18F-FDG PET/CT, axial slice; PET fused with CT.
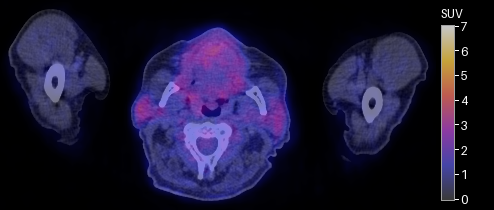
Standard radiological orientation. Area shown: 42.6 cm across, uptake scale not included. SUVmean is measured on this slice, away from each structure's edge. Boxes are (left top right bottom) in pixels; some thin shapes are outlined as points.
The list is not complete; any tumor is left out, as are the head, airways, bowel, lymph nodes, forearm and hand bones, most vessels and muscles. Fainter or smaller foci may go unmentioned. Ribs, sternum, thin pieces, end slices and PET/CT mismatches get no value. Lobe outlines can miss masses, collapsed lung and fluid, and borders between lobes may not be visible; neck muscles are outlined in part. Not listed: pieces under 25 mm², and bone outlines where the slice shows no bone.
Level of the upper cervical spine.
Anatomy and uptake:
Left humerus: (362 87 381 123); SUVmean about 0.6
Right humerus: (44 64 64 102); SUVmean about 0.8
Cervical vertebra: (183 123 230 179); SUVmean about 1.6